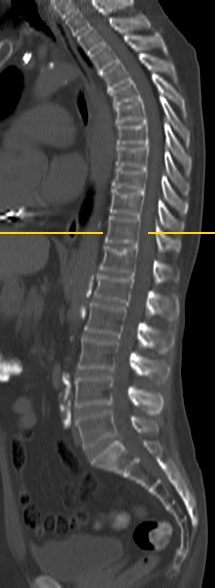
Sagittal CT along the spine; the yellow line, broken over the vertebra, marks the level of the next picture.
The slice is at T11.
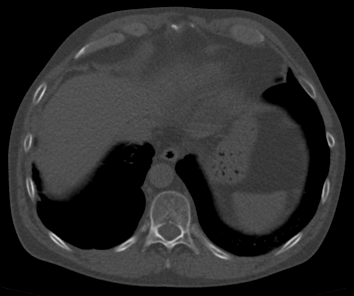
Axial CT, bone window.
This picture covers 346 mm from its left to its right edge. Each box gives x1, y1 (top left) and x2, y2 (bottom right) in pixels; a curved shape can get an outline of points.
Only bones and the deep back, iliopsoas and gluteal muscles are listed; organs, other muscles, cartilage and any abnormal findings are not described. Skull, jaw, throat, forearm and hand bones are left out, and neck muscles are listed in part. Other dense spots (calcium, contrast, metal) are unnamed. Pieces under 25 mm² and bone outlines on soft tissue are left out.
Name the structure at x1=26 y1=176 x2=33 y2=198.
Right rib 9.
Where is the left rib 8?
At x1=326 y1=132 x2=334 y2=146.
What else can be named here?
Left rib 7: x1=298 y1=76 x2=314 y2=97
Left paraspinal muscles: x1=174 y1=250 x2=237 y2=275
Right rib 10: x1=47 y1=230 x2=69 y2=249
Left rib 10: x1=277 y1=232 x2=302 y2=254
T11: x1=144 y1=190 x2=197 y2=252
Right rib 7: x1=34 y1=82 x2=46 y2=103
Right paraspinal muscles: x1=101 y1=249 x2=163 y2=272
Right rib 8: x1=24 y1=133 x2=31 y2=151
Left rib 9: x1=321 y1=179 x2=328 y2=201
Right rib 6: x1=77 y1=44 x2=88 y2=57
Right rib 11: x1=114 y1=235 x2=138 y2=251 and x1=140 y1=222 x2=147 y2=232
Left rib 11: x1=191 y1=225 x2=231 y2=260